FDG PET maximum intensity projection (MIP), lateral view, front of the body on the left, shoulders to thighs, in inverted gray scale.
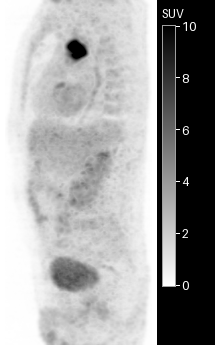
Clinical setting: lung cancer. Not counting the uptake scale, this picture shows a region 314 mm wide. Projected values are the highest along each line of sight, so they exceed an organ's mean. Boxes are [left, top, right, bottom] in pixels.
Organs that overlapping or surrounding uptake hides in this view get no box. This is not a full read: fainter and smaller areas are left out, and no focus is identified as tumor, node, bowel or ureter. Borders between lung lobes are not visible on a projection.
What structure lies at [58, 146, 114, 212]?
Kidney region, peak SUV 6.0 in this picture.
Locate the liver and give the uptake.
At [25, 119, 113, 186]; projected value about SUV 3.0.
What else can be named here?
Urinary bladder: [48, 257, 98, 293]; peak SUV 7.0 in this picture
Increased uptake at the level of the chest covers [63, 32, 88, 65] (peak over SUV 10, where the scale ends). Focal uptake at the level of the chest, at [93, 67, 100, 87]: peak SUV 3.7 in this picture.